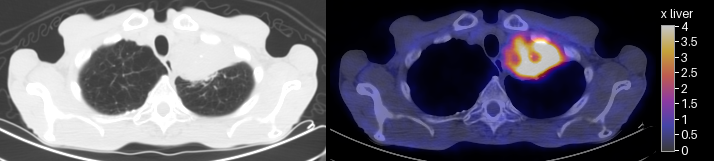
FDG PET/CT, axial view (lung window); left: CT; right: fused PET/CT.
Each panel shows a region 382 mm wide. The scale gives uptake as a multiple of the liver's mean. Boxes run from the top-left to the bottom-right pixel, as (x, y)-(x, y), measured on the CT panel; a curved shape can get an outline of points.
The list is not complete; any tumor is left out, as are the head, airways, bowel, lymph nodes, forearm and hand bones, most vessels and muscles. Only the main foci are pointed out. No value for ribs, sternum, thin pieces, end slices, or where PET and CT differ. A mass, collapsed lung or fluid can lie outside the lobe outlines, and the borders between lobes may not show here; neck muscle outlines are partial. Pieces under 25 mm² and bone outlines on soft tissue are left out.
The slice passes through the chest.
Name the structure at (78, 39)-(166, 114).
Right upper lobe, mean uptake 0.1 times the liver's.
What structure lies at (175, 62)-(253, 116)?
Left upper lobe, mean uptake 0.2 times the liver's.
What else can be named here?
Left thyroid lobe: (161, 27)-(174, 43)
Vertebrae (parts of two levels): (150, 77)-(176, 102) and (135, 102)-(189, 130); mean uptake 0.6 times the liver's
Left scapula: outline (291, 80) (299, 81) (300, 86) (291, 89) (284, 96) (273, 122) (246, 120) (237, 124) (229, 133) (231, 127) (245, 116) (265, 117) (269, 114) (279, 99) (283, 85) and (269, 126)-(281, 136)
Left clavicle: (174, 15)-(200, 30); mean uptake 0.7 times the liver's
Right scapula: outline (32, 82) (44, 85) (60, 109) (89, 118) (102, 132) (81, 118) (57, 117) (51, 125) (53, 139) (46, 138) (43, 100) (27, 90) (27, 85); mean uptake 0.5 times the liver's
Right thyroid lobe: (146, 27)-(160, 44)
Left ribs: (202, 37)-(218, 44) and (235, 50)-(249, 59) and (254, 69)-(261, 82) and (234, 97)-(256, 116) and (177, 101)-(185, 111)
Right ribs: (105, 37)-(119, 43) and (75, 51)-(89, 67) and (73, 84)-(79, 98) and outline (149, 101) (150, 104) (148, 107) (131, 115) (128, 119) (104, 121) (97, 118) (97, 116) (115, 117) (123, 115) (139, 109)
Right clavicle: (121, 15)-(146, 30); mean uptake 0.6 times the liver's
Left deep back muscles: (168, 123)-(190, 138); mean uptake 0.5 times the liver's
Right deep back muscles: (135, 123)-(159, 138); mean uptake 0.5 times the liver's
An area of increased uptake lies in the chest, left of the midline, next to the left upper lobe, covering (173, 32)-(237, 80); peak over 4 x liver, where the scale ends.